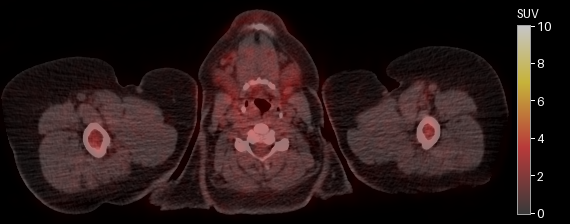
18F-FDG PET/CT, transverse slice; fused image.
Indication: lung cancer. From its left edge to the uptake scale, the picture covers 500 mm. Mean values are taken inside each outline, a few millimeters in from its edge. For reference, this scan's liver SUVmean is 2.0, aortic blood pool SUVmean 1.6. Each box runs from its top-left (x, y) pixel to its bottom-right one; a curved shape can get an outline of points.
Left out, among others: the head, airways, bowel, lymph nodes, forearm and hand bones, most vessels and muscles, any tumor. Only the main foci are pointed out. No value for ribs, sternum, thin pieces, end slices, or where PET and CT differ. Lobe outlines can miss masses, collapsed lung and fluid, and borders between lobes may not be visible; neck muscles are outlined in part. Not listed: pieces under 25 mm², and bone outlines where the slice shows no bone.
Middle of the neck.
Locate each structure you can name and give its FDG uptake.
[{"structure": "left paraspinal muscles (part)", "location": "(271, 161) to (283, 174)"}, {"structure": "left humerus", "location": "(417, 116) to (439, 149)", "uptake": "mean SUV 1.9"}, {"structure": "right humerus", "location": "(83, 122) to (109, 158)", "uptake": "mean SUV 1.9"}, {"structure": "cervical vertebrae (parts of two levels)", "location": "(254, 124) to (267, 131) and (248, 130) to (257, 143) and (264, 130) to (274, 143) and (235, 138) to (251, 152) and (269, 139) to (288, 154)"}]